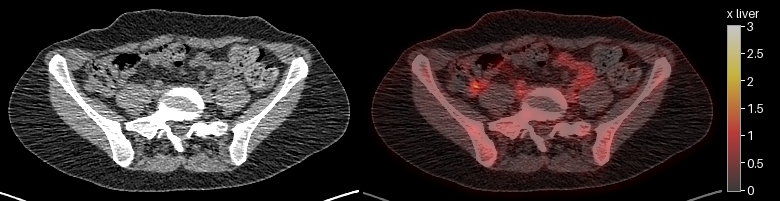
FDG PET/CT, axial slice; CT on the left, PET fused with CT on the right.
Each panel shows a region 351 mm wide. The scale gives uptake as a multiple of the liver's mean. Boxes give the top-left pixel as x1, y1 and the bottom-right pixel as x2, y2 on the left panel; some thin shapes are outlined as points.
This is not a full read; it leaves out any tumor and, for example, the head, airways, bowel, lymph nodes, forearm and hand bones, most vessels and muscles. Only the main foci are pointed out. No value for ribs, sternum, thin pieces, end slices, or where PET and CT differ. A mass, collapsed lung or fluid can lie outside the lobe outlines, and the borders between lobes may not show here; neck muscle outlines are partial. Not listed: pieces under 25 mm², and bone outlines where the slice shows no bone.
The slice passes through the pelvis.
Structures:
- Left iliac artery: x1=208 y1=81 x2=215 y2=88
- Right iliac artery: x1=153 y1=81 x2=162 y2=86
- Left iliac vein: x1=200 y1=87 x2=213 y2=101
- Right iliac vein: x1=151 y1=87 x2=161 y2=95
- Left deep back muscles: x1=185 y1=144 x2=226 y2=171; mean uptake 0.2 times the liver's
- Right deep back muscles: x1=137 y1=142 x2=176 y2=171; mean uptake 0.2 times the liver's
- Left gluteus medius: outline 299,82 303,85 303,92 295,109 259,145 250,148 251,135 257,125; mean uptake 0.2 times the liver's
- Right gluteus medius: outline 50,81 55,81 104,133 109,151 100,149 63,120 51,103; mean uptake 0.2 times the liver's
- Left psoas: x1=214 y1=81 x2=247 y2=111; mean uptake 0.3 times the liver's
- Left iliacus: outline 279,85 275,94 263,108 250,117 242,120 240,118 240,115 251,104 257,99 269,95
- Right psoas: x1=116 y1=84 x2=150 y2=111; mean uptake 0.2 times the liver's
- Right iliacus: outline 80,92 106,104 118,117 108,117 96,111 83,100
- Left ilium: outline 299,56 306,62 307,74 255,125 247,141 246,158 236,165 230,154 234,127 258,115 273,100 285,83 291,62; mean uptake 0.6 times the liver's
- Right ilium: outline 57,53 64,58 73,88 82,100 99,115 118,122 122,135 132,147 129,165 122,166 114,160 105,132 51,74 50,61; mean uptake 0.6 times the liver's
- Sacrum: outline 160,102 185,112 198,112 195,118 170,118 166,121 170,132 181,139 181,151 176,149 167,133 160,134 159,129 150,138 127,129 127,122 153,115 and x1=187 y1=121 x2=227 y2=137; mean uptake 0.6 times the liver's
- Vertebra: x1=170 y1=89 x2=202 y2=108